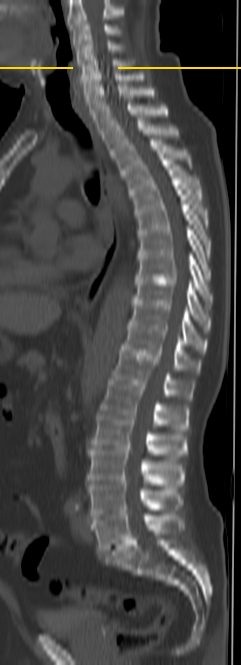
The yellow line on this side view shows where the following axial slice lies.
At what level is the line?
The line runs through the body of C5.
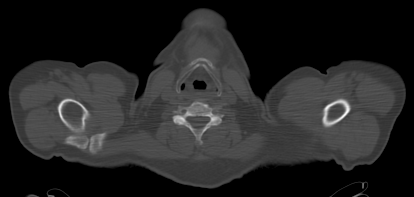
CT, axial slice, bone window.
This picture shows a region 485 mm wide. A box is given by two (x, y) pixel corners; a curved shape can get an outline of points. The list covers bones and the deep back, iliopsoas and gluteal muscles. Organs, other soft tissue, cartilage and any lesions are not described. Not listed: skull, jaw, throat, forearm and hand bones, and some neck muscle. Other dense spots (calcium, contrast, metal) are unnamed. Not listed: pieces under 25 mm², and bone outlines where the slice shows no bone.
C5 at outline (194, 102) (201, 102) (211, 108) (220, 106) (218, 113) (223, 115) (218, 124) (211, 125) (201, 134) (201, 144) (197, 144) (196, 137) (188, 127) (173, 121) (173, 112) (179, 106) (187, 107). The right clavicle is at (89, 134)-(104, 151). Left humerus: (323, 97)-(351, 126). Right humerus at (57, 97)-(88, 134). Right scapula: (66, 134)-(89, 147). Left paraspinal muscles (part): (205, 132)-(221, 150). Right paraspinal muscles (part): (171, 135)-(187, 149).